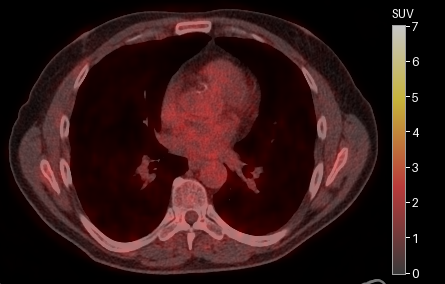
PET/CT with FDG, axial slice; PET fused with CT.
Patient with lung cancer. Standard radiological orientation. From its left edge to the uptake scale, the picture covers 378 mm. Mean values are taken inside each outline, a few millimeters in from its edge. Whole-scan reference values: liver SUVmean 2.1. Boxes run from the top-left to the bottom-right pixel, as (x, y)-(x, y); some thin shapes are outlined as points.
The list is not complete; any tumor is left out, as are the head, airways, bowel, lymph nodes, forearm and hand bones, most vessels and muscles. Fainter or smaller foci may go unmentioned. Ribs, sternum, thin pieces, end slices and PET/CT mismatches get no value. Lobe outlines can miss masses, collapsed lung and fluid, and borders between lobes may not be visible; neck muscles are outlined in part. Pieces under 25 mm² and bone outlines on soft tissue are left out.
Thoracic level.
Outlined structures:
Left lower lobe: (214, 159)-(313, 235); SUVmean about 0.6, well below the liver
Right lower lobe: (72, 147)-(186, 241); SUVmean about 0.6, well below the liver
Right middle lobe: (70, 43)-(200, 158); SUVmean about 0.4, well below the liver
Left upper lobe: (217, 37)-(315, 163); SUVmean about 0.4, well below the liver
Right upper lobe: (135, 34)-(208, 50)
Myocardium: (223, 85)-(256, 115); SUVmean about 1.2, below the liver
Left atrium: (175, 119)-(233, 155); SUVmean about 1.8, similar to the liver
Right atrium: (158, 79)-(179, 124); SUVmean about 1.5, below the liver
Right ventricle: (201, 59)-(245, 95); SUVmean about 1.5, below the liver
Aorta: (180, 90)-(211, 115) and (200, 160)-(226, 189); SUVmean about 1.8, similar to the liver
Left deep back muscles: (195, 234)-(240, 256); SUVmean about 1.1
Right deep back muscles: (147, 234)-(185, 258); SUVmean about 1.0
Left scapula: (326, 148)-(347, 185)
Right scapula: (40, 159)-(59, 192)
Sternum: (175, 21)-(211, 34)
Vertebrae (parts of two levels): (160, 177)-(223, 240) and (187, 233)-(194, 247); SUVmean about 1.4
Right ribs: (73, 65)-(86, 89) and (61, 116)-(68, 138) and (61, 159)-(71, 187) and outline (169, 208) (173, 217) (158, 236) (131, 250) (107, 249) (81, 220) (81, 216) (85, 217) (112, 241) (128, 244) (151, 234)
Left ribs: (303, 68)-(317, 92) and (318, 117)-(325, 139) and (309, 165)-(322, 199) and outline (210, 205) (227, 225) (243, 234) (263, 237) (285, 232) (273, 243) (262, 246) (244, 243) (224, 233) (209, 217) (207, 210)